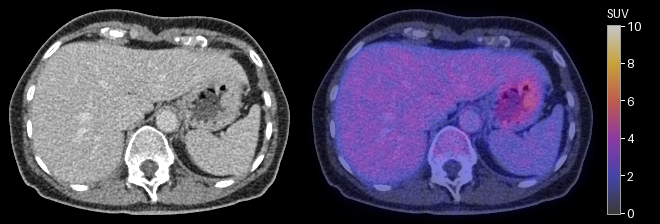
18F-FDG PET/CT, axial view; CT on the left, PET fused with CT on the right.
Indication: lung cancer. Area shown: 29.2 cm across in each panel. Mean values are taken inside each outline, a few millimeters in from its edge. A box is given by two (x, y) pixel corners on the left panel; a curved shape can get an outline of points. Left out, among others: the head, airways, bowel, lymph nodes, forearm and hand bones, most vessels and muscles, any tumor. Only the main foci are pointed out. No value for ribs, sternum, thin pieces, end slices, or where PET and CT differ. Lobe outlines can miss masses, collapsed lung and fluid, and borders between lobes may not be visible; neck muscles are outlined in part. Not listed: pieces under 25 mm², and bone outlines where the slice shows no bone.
The slice passes through the abdomen.
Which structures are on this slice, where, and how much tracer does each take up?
The liver is at (32, 42)-(245, 182), SUVmean 3.0. The spleen is at (186, 105)-(259, 175), SUVmean 2.3. Stomach (178, 72)-(242, 130): SUVmean 3.7. The aorta is at (155, 109)-(177, 131), SUVmean 2.5. Inferior vena cava (115, 111)-(142, 128): SUVmean 2.6. The left deep back muscles are at (158, 179)-(213, 202), SUVmean 0.9. Right deep back muscles (94, 182)-(144, 202): SUVmean 1.1. The vertebrae (parts of two levels) are at (125, 126)-(173, 187) and (134, 177)-(165, 201), SUVmean 2.7. Right ribs: (45, 42)-(59, 56) and (28, 86)-(34, 99) and (28, 120)-(31, 136) and (35, 156)-(48, 172) and (71, 185)-(85, 190). Left ribs: (249, 51)-(261, 65) and (265, 92)-(270, 104) and (266, 122)-(271, 138) and (252, 156)-(262, 170) and (215, 180)-(233, 187).